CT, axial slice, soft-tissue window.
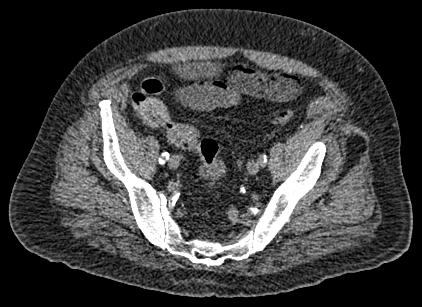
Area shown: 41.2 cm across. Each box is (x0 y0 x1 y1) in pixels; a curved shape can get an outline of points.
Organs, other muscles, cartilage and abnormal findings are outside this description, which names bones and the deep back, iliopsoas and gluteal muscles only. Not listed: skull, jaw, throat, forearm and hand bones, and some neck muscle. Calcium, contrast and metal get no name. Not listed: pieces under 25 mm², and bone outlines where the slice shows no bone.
Pelvic level.
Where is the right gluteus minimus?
Outline 90,116 97,116 102,157 122,185 122,191 116,191 103,180 90,163 83,131 84,122.
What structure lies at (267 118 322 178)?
Left iliopsoas.
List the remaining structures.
Left gluteus minimus: outline 334,141 340,142 343,148 339,175 316,200 301,203 303,196 320,180 326,166 327,147
Left gluteus maximus: (255 229 365 271)
Sacrum: outline 163,199 183,241 211,242 225,247 236,244 252,232 254,251 239,260 226,257 219,264 208,266 185,255 173,254 163,246 166,238 166,224 161,212
Right gluteus maximus: (63 215 163 266)
Left ilium: outline 315,142 325,145 316,181 296,202 271,240 262,249 255,249 253,235 272,196
Right gluteus medius: (53 125 131 221)
Right ilium: outline 101,101 109,101 112,126 123,160 138,178 149,184 159,199 163,222 160,244 152,243 144,234 133,214 126,185 104,160
Right iliopsoas: (115 116 157 177)
Left gluteus medius: (295 158 371 229)